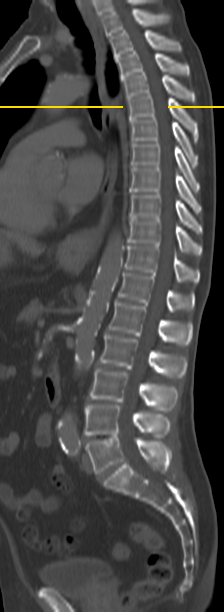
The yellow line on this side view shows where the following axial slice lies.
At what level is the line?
The line crosses the T5 vertebral body.
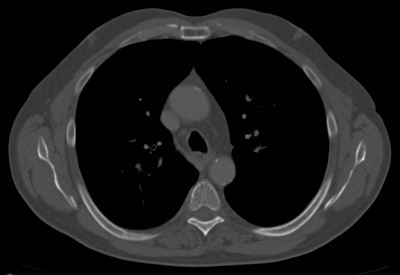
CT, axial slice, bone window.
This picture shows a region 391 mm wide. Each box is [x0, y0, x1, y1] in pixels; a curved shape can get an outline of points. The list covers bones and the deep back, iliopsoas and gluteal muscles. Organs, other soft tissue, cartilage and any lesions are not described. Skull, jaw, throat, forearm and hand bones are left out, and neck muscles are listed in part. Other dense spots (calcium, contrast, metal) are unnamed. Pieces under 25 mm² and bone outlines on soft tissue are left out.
T5 vertebra at [189, 181, 220, 210] and [187, 215, 223, 234]. The left 3rd rib is at [261, 39, 274, 47]. Left 4th rib: [303, 66, 320, 88]. The left 5th rib is at [327, 112, 336, 137]. Left 6th rib: outline 329,178 325,196 314,213 299,227 275,236 251,230 277,228 299,217. Right 3rd rib at [119, 37, 132, 47]. Right 4th rib at [75, 68, 92, 93]. Right 5th rib at [67, 120, 75, 147]. Right 6th rib: outline 79,186 112,225 129,234 159,234 145,239 127,239 110,233 90,213. Sternum: [179, 25, 209, 38]. Left scapula: outline 361,141 365,145 364,159 355,166 340,195 325,206 326,202 346,181 354,165 357,146. Right scapula at outline 40,138 47,147 48,157 54,167 58,183 68,195 72,196 74,206 57,188 49,164 39,157 37,146. The left deep back muscles are at [210, 225, 245, 245]. Right deep back muscles: [166, 226, 200, 248].